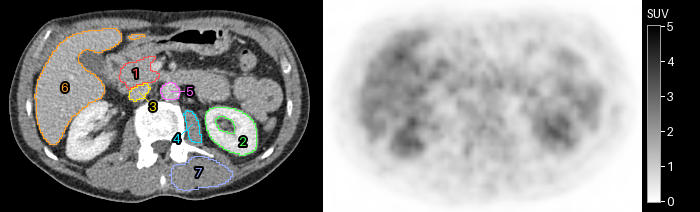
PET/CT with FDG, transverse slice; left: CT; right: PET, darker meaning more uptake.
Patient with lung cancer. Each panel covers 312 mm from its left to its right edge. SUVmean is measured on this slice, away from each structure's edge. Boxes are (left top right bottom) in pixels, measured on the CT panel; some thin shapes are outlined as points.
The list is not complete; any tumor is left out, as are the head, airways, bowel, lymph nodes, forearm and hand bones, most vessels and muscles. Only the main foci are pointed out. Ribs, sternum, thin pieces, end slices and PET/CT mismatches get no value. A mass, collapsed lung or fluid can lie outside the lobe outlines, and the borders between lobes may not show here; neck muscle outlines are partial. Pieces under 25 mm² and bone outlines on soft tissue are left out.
Abdomen.
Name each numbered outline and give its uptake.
1: pancreas, SUVmean about 1.6
2: left kidney, SUVmean about 2.2
3: inferior vena cava, SUVmean about 1.4
4: left psoas, SUVmean about 0.9
5: aorta, SUVmean about 1.8
6: liver, SUVmean about 2.1
7: left deep back muscles, SUVmean about 0.8
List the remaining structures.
Gallbladder: (79 50 104 75); SUVmean about 2.3
Right kidney: (66 100 112 159); SUVmean about 2.4
Stomach: (123 28 230 59); SUVmean about 0.9
Right deep back muscles: (89 162 158 193); SUVmean about 0.7
Right psoas: (123 122 135 150)
Vertebrae (parts of two levels): (135 102 212 167) and (147 153 156 164) and (170 153 179 160); SUVmean about 1.6
Right ribs: (26 100 30 113) and (45 148 56 158)
Left ribs: (288 100 292 113) and (262 148 272 158)